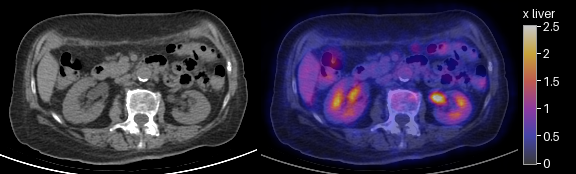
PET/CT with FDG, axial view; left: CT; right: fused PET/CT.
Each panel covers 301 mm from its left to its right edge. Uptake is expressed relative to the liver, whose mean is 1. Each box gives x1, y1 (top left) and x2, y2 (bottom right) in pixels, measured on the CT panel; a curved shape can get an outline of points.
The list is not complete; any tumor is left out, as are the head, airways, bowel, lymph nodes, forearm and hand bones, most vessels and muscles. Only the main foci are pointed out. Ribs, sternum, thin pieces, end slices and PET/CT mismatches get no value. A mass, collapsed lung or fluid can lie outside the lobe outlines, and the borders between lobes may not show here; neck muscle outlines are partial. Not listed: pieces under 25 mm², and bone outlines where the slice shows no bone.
Abdomen.
Outlined structures:
- Left kidney: x1=172 y1=89 x2=211 y2=123; about 1.2 x liver
- Right kidney: x1=63 y1=78 x2=104 y2=123; about 1.2 x liver
- Liver: x1=36 y1=52 x2=58 y2=101; here 0.9 times the whole liver's mean
- Pancreas: x1=108 y1=61 x2=129 y2=76
- Aorta: x1=136 y1=66 x2=150 y2=81
- IVC: x1=115 y1=77 x2=126 y2=82
- Left paraspinal muscles: x1=146 y1=130 x2=191 y2=148; about 0.3 x liver
- Right paraspinal muscles: x1=88 y1=132 x2=135 y2=149; about 0.3 x liver
- Left psoas muscle: x1=159 y1=105 x2=163 y2=117
- Right psoas muscle: x1=110 y1=100 x2=120 y2=121
- Vertebrae (parts of two levels): x1=110 y1=90 x2=158 y2=135 and x1=130 y1=128 x2=136 y2=132 and x1=146 y1=128 x2=152 y2=133; about 0.8 x liver
- Right ribs: x1=30 y1=81 x2=35 y2=93 and x1=52 y1=113 x2=59 y2=121
- Left rib: x1=224 y1=96 x2=228 y2=104
Increased uptake in or close to the left kidney lies at x1=171 y1=94 x2=181 y2=101; peak above the display maximum of 2.5 x liver. Increased uptake in or close to the right kidney lies at x1=74 y1=99 x2=77 y2=104; up to 2.2 x liver.